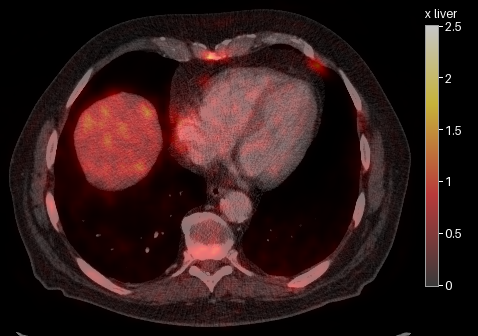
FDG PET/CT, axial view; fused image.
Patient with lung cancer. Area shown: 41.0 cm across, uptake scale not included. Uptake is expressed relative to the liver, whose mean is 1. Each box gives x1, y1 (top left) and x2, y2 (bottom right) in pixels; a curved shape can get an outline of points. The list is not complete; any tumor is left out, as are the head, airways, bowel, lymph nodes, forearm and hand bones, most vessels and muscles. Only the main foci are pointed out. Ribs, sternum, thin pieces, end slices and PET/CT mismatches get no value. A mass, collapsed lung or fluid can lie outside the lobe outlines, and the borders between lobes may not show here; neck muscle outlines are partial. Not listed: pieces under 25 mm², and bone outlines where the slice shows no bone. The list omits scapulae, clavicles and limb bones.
Lower chest and upper abdomen.
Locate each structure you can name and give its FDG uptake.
Liver x1=74 y1=94 x2=160 y2=188: here 0.8 times the whole liver's mean. Left lower lobe x1=244 y1=166 x2=358 y2=275: mean uptake 0.1 times the liver's. Right lower lobe, x1=55 y1=115 x2=205 y2=282, mean uptake 0.1 times the liver's. Right middle lobe, outline 130,52 155,53 162,58 177,62 168,82 166,117 165,120 161,118 162,123 166,123 168,119 168,140 164,135 155,103 141,92 119,89 95,98 78,114 70,114 75,99 84,87 113,59, mean uptake 0.1 times the liver's. The left upper lobe is at x1=295 y1=69 x2=360 y2=175, mean uptake 0.0 times the liver's. The myocardium is at outline 289,78 309,84 317,101 317,114 300,162 283,177 264,180 258,172 277,164 292,145 306,112 306,92 300,88 281,92 272,101 263,122 240,155 236,151 235,136 259,96 269,87, mean uptake 0.3 times the liver's. Left atrium at x1=239 y1=159 x2=257 y2=174. The right atrium is at x1=175 y1=104 x2=231 y2=166, mean uptake 0.6 times the liver's. Left ventricle, x1=241 y1=89 x2=306 y2=171, mean uptake 0.3 times the liver's. The right ventricle is at x1=204 y1=67 x2=288 y2=138, mean uptake 0.4 times the liver's. Aorta x1=219 y1=190 x2=251 y2=222: mean uptake 0.3 times the liver's. The left deep back muscles are at x1=216 y1=276 x2=272 y2=297, mean uptake 0.2 times the liver's. Right deep back muscles, x1=155 y1=276 x2=206 y2=300, mean uptake 0.2 times the liver's. The vertebrae (parts of two levels) are at outline 193,213 211,213 220,218 225,225 216,222 214,218 204,218 192,223 186,234 182,229 182,221 and x1=187 y1=239 x2=231 y2=259 and outline 190,269 198,270 207,276 212,276 219,270 231,269 231,272 222,275 210,291 207,284 200,277 192,274. The right ribs are at x1=67 y1=69 x2=92 y2=106 and x1=47 y1=130 x2=57 y2=166 and x1=47 y1=192 x2=57 y2=229 and x1=171 y1=253 x2=190 y2=276 and outline 76,258 80,258 100,273 113,286 129,290 129,292 113,291 96,282 82,271. Left ribs at x1=291 y1=37 x2=312 y2=55 and x1=339 y1=70 x2=360 y2=109 and x1=361 y1=135 x2=369 y2=168 and x1=353 y1=192 x2=363 y2=226 and x1=230 y1=251 x2=253 y2=275 and outline 329,260 325,271 311,282 302,286 289,286 289,283 298,276.